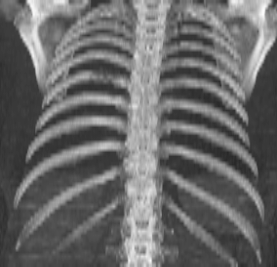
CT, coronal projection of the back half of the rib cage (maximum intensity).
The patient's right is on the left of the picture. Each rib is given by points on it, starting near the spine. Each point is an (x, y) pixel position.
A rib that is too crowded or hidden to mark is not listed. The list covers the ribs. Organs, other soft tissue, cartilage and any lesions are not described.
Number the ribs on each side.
Right 2nd rib: (101, 7)
Right 4th rib: (121, 29) (81, 33)
Right 5th rib: (121, 42) (100, 38) (79, 44)
Right 6th rib: (118, 60) (97, 56) (76, 60)
Right 7th rib: (116, 78) (95, 76) (74, 79)
Right 8th rib: (114, 99) (94, 97) (73, 101)
Right 9th rib: (114, 122) (93, 120) (72, 124)
Right 10th rib: (114, 143) (93, 149) (72, 154)
Right 11th rib: (113, 172) (92, 181) (72, 192)
Right 12th rib: (113, 204) (92, 221) (71, 236)
Left 2nd rib: (202, 7)
Left 3rd rib: (180, 18)
Left 4th rib: (180, 29) (200, 32)
Left 5th rib: (178, 45) (199, 45)
Left 6th rib: (175, 64) (197, 62) (216, 72)
Left 7th rib: (174, 81) (194, 82) (215, 89)
Left 8th rib: (173, 103) (193, 106) (214, 113)
Left 9th rib: (172, 126) (193, 128) (214, 137)
Left 10th rib: (172, 147) (192, 156) (213, 163)
Left 11th rib: (172, 176) (192, 189) (213, 201)
Left 12th rib: (171, 205) (192, 227) (212, 243)